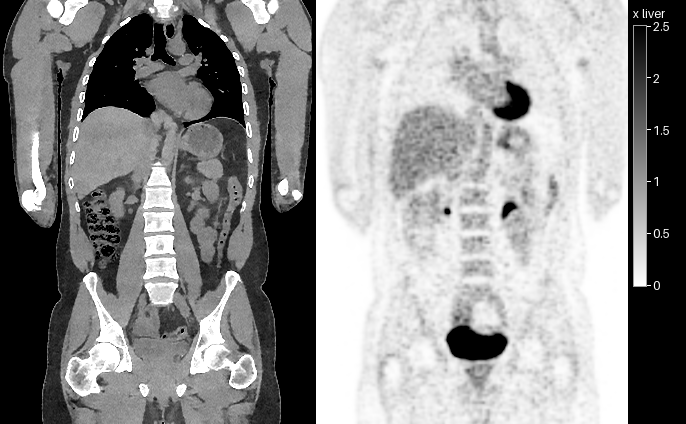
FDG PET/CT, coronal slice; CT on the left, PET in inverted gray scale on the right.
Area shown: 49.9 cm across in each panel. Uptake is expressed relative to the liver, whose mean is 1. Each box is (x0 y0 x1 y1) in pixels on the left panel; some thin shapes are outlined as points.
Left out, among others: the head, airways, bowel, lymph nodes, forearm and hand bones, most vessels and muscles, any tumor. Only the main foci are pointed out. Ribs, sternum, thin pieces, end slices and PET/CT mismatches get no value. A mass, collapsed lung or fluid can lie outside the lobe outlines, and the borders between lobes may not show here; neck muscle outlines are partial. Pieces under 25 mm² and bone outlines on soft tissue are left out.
The plane lies in the middle of the trunk.
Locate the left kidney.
At (202 180 219 202) and (184 174 195 183) and (204 208 209 217).
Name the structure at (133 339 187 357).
Urinary bladder, peak above 2.5 times the liver's mean, the top of the scale.
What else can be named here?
Right iliac vein: (138 293 145 309)
Liver: (73 106 148 198) and (151 135 157 147); here 1.0 times the whole liver's mean
Left femur: (204 344 256 387); mean uptake 0.1 times the liver's
Left ribs: (199 19 209 27) and (220 35 227 40) and (232 53 238 58) and (237 66 243 75) and (242 84 246 93) and (243 101 248 114) and (246 123 250 137) and (247 150 251 162) and (249 176 252 187) and (241 203 245 210)
Pulmonary artery: (138 63 161 75) and (179 54 191 65); mean uptake 0.8 times the liver's
Right gluteus minimus: outline 90,299 93,301 98,315 99,329 97,337 90,347 85,352 76,355 90,333 91,315 88,310; mean uptake 0.3 times the liver's
Inferior vena cava: outline 156,110 162,110 163,115 150,139 151,153 148,156 146,168 139,184 135,185 132,178 133,166 146,143 149,121 152,119 152,113; mean uptake 0.8 times the liver's
Left inferior pubic (ischiopubic) ramus and ischium: (175 383 185 395)
Left atrium: (149 71 189 109); mean uptake 0.8 times the liver's
Left adrenal gland: (180 163 185 169)
Left ilium and acetabulum: outline 229,270 235,271 238,278 221,309 218,326 223,339 221,348 210,349 206,354 211,366 206,372 192,374 190,372 191,360 199,335 199,321 215,307 222,297 226,285 225,273; mean uptake 0.4 times the liver's
Left upper lobe: (182 14 242 110); mean uptake 0.2 times the liver's
Right femur: (65 343 118 394); mean uptake 0.2 times the liver's
Portal and splenic vein: (198 155 209 164)
Right upper lobe: (89 13 151 78); mean uptake 0.2 times the liver's
Right lower lobe: (81 83 154 118); mean uptake 0.2 times the liver's
Right gluteus maximus: (75 410 92 423); mean uptake 0.1 times the liver's
Right ribs: (120 18 129 24) and (102 36 109 43) and (89 58 95 65) and (82 75 88 84) and (80 93 84 102) and (77 109 81 119) and (73 128 76 140) and (70 151 73 164) and (68 178 72 187) and (75 203 79 210)
Aorta: (161 124 176 165) and (169 40 185 53); mean uptake 0.8 times the liver's
Left ventricle: (188 95 199 108)
Right middle lobe: (88 73 140 90); mean uptake 0.3 times the liver's
Left iliopsoas: outline 174,200 196,259 196,268 199,274 199,292 196,298 203,298 209,290 218,284 218,281 221,279 224,281 224,289 217,303 213,305 208,314 201,318 197,317 193,304 183,288 183,280 178,265 178,253 174,245 176,232 173,224 176,210; mean uptake 0.2 times the liver's
Vertebrae (parts of 9 levels): (154 0 172 4) and (156 5 170 15) and (155 161 159 163) and (147 166 170 184) and (143 188 173 207) and (143 211 173 229) and (144 234 174 254) and (143 256 178 278) and (144 283 177 302); mean uptake 0.7 times the liver's
Right kidney: (108 188 125 217)
Pancreas: (198 159 221 178); mean uptake 0.5 times the liver's
Left lower lobe: outline 212,106 213,108 231,108 242,111 244,124 234,117 224,114 213,115 212,117 184,124 184,121 202,118
Left gluteus medius: (228 284 252 349); mean uptake 0.2 times the liver's
Left scapula: (243 0 270 23); mean uptake 0.5 times the liver's
Left iliac vein: (173 291 189 315); mean uptake 0.7 times the liver's
Left humerus: (278 179 287 193) and (268 0 277 12); mean uptake 0.1 times the liver's
Left gluteus minimus: (219 305 237 352); mean uptake 0.4 times the liver's
Right iliopsoas: (97 210 143 323); mean uptake 0.2 times the liver's
Left gluteus maximus: (230 401 249 423); mean uptake 0.2 times the liver's
Right inferior pubic (ischiopubic) ramus: (138 384 146 395)
Stomach: (180 121 223 158); mean uptake 0.8 times the liver's
Right scapula: (58 0 86 23); mean uptake 0.4 times the liver's
Myocardium: (183 83 211 119); above 2.5 times the liver's mean, the top of the scale
Right humerus: (32 134 45 203) and (48 0 62 15); mean uptake 0.2 times the liver's
Right ilium and acetabulum: outline 90,271 94,271 95,274 95,289 99,299 107,312 120,325 131,364 129,370 123,369 117,372 116,368 121,360 121,354 117,353 111,345 98,344 99,341 96,339 101,329 99,315 83,279 84,275; mean uptake 0.5 times the liver's
Right gluteus medius: (66 285 89 357); mean uptake 0.3 times the liver's
On PET there is increased uptake at (130 325 190 359), in or next to the urinary bladder (peak above 2.5 times the liver's mean, the top of the scale). The bladder's area of uptake on PET is larger than its outline on the CT.
There is increased uptake at (186 203 199 217) and (129 209 133 213) (brightest of these: peak above 2.5 times the liver's mean, the top of the scale).